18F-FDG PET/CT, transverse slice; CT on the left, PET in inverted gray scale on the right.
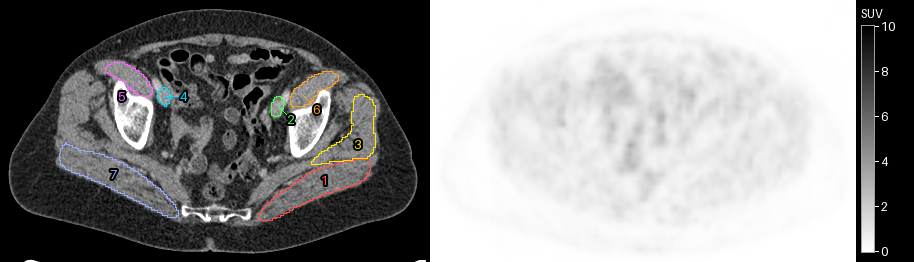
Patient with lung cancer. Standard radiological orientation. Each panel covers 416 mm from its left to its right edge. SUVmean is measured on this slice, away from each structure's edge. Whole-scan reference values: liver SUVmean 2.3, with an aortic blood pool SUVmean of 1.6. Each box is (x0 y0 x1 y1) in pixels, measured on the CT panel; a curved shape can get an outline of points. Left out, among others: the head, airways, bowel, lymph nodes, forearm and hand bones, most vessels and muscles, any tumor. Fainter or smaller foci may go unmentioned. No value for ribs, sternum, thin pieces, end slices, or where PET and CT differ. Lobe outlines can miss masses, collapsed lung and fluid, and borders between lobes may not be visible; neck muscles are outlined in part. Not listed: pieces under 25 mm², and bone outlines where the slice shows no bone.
Pelvis.
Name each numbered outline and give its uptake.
1: left gluteus maximus, SUVmean 0.7
2: left external iliac vein
3: left gluteus medius, SUVmean 0.9
4: right external iliac or femoral vein
5: right iliopsoas, SUVmean 1.1
6: left iliopsoas, SUVmean 1.2
7: right gluteus maximus, SUVmean 0.8
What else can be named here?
Left external iliac or femoral artery: (282 88 289 101)
Right external iliac or femoral artery: (151 76 160 90)
Right gluteus medius: (57 90 99 150); SUVmean 1.0
Left gluteus minimus: outline 341,91 350,94 343,126 333,134 326,146 313,152 333,118 336,96; SUVmean 0.8
Right gluteus minimus: outline 96,84 101,90 110,120 123,141 108,136 94,120 90,90; SUVmean 1.0
Left ilium: (288 90 330 156); SUVmean 0.9
Right ilium and acetabulum: (113 81 152 149); SUVmean 1.2
Sacrum: (182 205 250 220); SUVmean 0.5